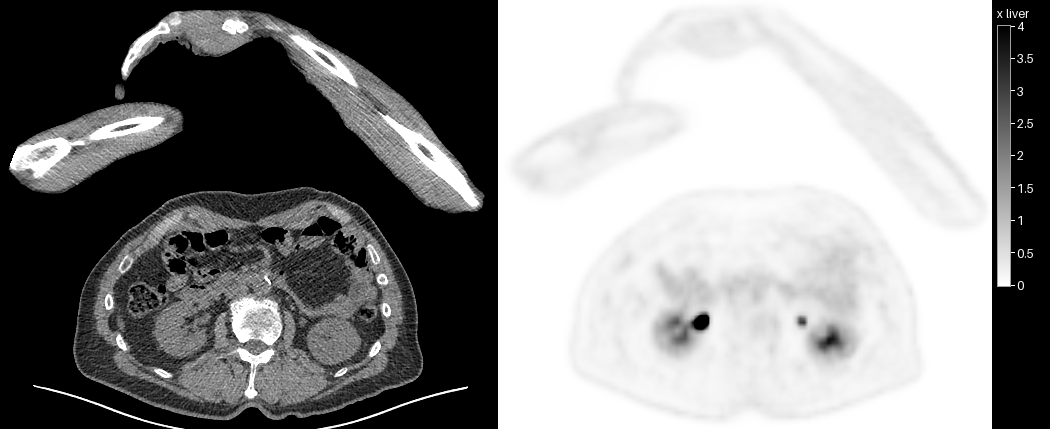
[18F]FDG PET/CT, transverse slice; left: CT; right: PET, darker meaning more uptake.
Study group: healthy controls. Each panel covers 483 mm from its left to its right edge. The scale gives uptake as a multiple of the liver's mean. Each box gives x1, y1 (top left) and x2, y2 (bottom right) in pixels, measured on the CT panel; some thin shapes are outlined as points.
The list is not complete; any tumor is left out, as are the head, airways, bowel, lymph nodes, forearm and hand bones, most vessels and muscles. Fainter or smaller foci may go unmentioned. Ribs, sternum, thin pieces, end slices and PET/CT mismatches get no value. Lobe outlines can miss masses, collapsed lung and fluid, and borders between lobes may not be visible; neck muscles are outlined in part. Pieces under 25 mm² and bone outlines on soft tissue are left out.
Abdomen.
The left kidney is at x1=307 y1=318 x2=361 y2=363, mean uptake 1.6 times the liver's. The right kidney is at x1=154 y1=301 x2=206 y2=357, mean uptake 1.4 times the liver's. Liver: x1=115 y1=312 x2=126 y2=334. Pancreas at x1=222 y1=274 x2=229 y2=279. The aorta is at x1=253 y1=278 x2=272 y2=296, mean uptake 0.8 times the liver's. Inferior vena cava at x1=224 y1=285 x2=246 y2=297. The left deep back muscles are at x1=258 y1=363 x2=320 y2=402, mean uptake 0.2 times the liver's. The right deep back muscles are at x1=183 y1=363 x2=246 y2=400, mean uptake 0.2 times the liver's. Left psoas: x1=284 y1=315 x2=292 y2=346. The right psoas is at x1=215 y1=316 x2=226 y2=348, mean uptake 0.2 times the liver's. Vertebra, x1=230 y1=299 x2=282 y2=343 and outline 238,349 255,356 267,350 272,352 266,362 259,362 255,366 252,380 255,394 252,397 246,394 250,382 250,363 241,357, mean uptake 0.5 times the liver's. The right ribs are at x1=119 y1=256 x2=132 y2=271 and x1=106 y1=295 x2=112 y2=308 and x1=116 y1=335 x2=125 y2=349 and x1=155 y1=369 x2=171 y2=377. The left ribs are at x1=367 y1=244 x2=379 y2=262 and x1=376 y1=273 x2=386 y2=283 and x1=383 y1=304 x2=389 y2=315 and x1=370 y1=341 x2=380 y2=355 and x1=335 y1=369 x2=346 y2=375.
On PET there is increased uptake at x1=300 y1=317 x2=307 y2=324 and x1=319 y1=328 x2=344 y2=351, in or next to the left kidney (highest among them: peak uptake 3.8 times the liver's mean). Increased uptake in or close to the right kidney lies at x1=170 y1=317 x2=182 y2=327 and x1=176 y1=313 x2=211 y2=343; brightest of these: peak above 4 times the liver's mean, the top of the scale.